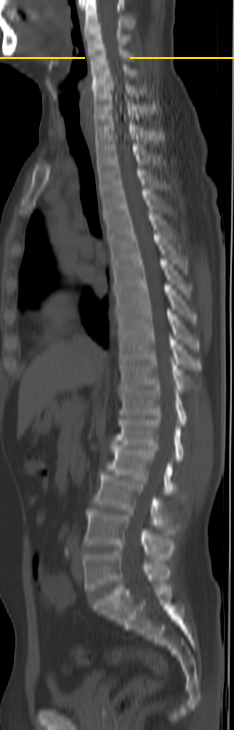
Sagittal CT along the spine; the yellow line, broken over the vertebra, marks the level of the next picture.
The slice is at C4.
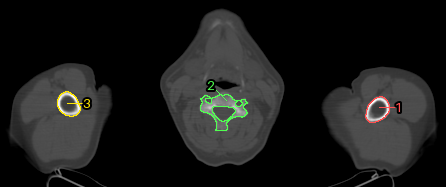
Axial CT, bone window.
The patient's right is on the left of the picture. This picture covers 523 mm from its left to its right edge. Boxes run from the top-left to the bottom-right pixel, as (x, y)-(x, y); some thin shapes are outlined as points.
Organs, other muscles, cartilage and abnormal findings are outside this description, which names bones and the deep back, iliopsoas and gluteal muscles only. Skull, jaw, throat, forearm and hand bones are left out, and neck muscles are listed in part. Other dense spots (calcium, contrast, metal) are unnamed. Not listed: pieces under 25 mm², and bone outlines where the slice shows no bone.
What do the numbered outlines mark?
1: left humerus
2: C4
3: right humerus